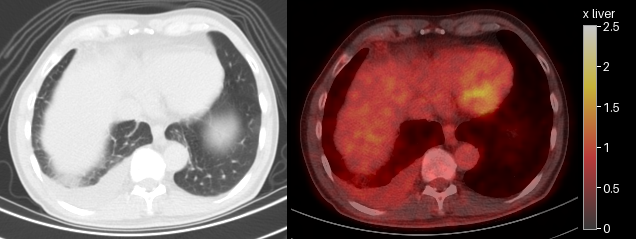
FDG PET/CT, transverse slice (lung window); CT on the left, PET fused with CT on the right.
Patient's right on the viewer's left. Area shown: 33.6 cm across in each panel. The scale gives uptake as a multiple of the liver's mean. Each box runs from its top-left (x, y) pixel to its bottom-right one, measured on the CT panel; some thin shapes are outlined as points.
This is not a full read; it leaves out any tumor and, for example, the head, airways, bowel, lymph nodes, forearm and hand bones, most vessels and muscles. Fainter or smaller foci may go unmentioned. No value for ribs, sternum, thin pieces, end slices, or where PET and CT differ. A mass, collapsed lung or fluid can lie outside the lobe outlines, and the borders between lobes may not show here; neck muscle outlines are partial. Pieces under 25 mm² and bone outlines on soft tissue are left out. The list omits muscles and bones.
Level of the lung bases and upper abdomen.
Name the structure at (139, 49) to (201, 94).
Right ventricle, mean uptake 0.9 times the liver's.
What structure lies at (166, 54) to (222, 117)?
Myocardium.
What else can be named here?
Right lower lobe: outline (130, 120) (134, 120) (136, 124) (146, 122) (151, 131) (151, 142) (136, 148) (97, 183) (83, 187) (73, 185) (75, 176) (84, 175) (102, 155) (109, 127) (115, 122) and outline (71, 49) (74, 49) (74, 55) (53, 89) (51, 101) (44, 112) (41, 131) (43, 149) (55, 169) (62, 173) (64, 180) (61, 181) (66, 184) (72, 178) (69, 188) (49, 178) (40, 169) (31, 144) (31, 122) (35, 100) (45, 77); mean uptake 0.5 times the liver's
Liver: (47, 62) to (121, 165); here 1.0 times the whole liver's mean
Left ventricle: (185, 60) to (215, 99); mean uptake 0.9 times the liver's
Aorta: (164, 143) to (188, 170); mean uptake 0.8 times the liver's
Right atrium: (128, 82) to (155, 107)
Inferior vena cava: (116, 99) to (140, 119); mean uptake 0.8 times the liver's
Left lower lobe: (164, 94) to (261, 196) and (226, 63) to (243, 76); mean uptake 0.3 times the liver's
Left upper lobe: (208, 31) to (257, 98); mean uptake 0.2 times the liver's